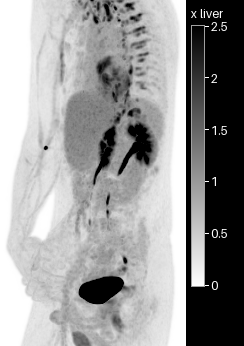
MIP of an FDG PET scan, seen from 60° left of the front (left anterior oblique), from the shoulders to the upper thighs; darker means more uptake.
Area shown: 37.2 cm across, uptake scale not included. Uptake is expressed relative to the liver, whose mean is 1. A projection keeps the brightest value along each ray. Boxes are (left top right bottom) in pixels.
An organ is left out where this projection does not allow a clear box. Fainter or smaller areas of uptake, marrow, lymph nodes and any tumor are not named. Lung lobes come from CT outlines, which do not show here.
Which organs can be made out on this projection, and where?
[{"structure": "heart", "location": "(77 53 131 111)", "uptake": "peak above the display maximum of 2.5 x liver"}, {"structure": "liver", "location": "(62 90 133 177)", "uptake": "around 1.2 on the scale as projected"}, {"structure": "spleen", "location": "(127 96 164 144)", "uptake": "around 1.0 on the scale as projected"}, {"structure": "left kidney", "location": "(119 113 158 170)", "uptake": "peak above the display maximum of 2.5 x liver"}, {"structure": "right kidney", "location": "(93 116 121 174)", "uptake": "peak above the display maximum of 2.5 x liver"}, {"structure": "bladder", "location": "(77 276 124 305)", "uptake": "peak above the display maximum of 2.5 x liver"}]
There is a focus of increased uptake in the chest, left of the midline (peak above the display maximum of 2.5 x liver), at (102 3 113 22). Focal uptake in the lower neck or upper chest, left of the midline, at (123 1 136 12): peak above the display maximum of 2.5 x liver. Focal uptake in the chest, right of the midline, at (110 3 117 10): peak above the display maximum of 2.5 x liver. There is a focus of increased uptake in the chest, near the midline (peak above the display maximum of 2.5 x liver), at (90 11 101 25). There is a focus of increased uptake in the chest, left of the midline (peak above the display maximum of 2.5 x liver), at (128 64 133 76). There is a focus of increased uptake in the chest, left of the midline (peak above the display maximum of 2.5 x liver), at (128 12 142 22).